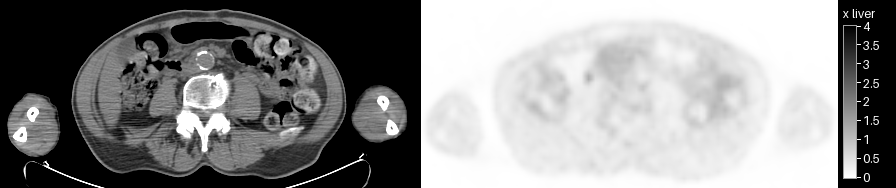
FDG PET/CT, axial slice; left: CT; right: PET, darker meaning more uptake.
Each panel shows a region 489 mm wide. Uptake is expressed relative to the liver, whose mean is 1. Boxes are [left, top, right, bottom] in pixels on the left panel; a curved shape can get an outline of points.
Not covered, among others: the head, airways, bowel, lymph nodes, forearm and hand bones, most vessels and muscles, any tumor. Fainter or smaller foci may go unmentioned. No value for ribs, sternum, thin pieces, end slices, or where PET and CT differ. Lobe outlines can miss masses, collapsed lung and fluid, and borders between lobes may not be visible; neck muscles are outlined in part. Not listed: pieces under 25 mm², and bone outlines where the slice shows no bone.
Level of the iliac crests.
Liver: [98, 56, 120, 119]. Aorta [195, 51, 214, 68]: mean uptake 1.0 times the liver's. Left deep back muscles [210, 132, 260, 168]: mean uptake 0.4 times the liver's. Right deep back muscles, [149, 129, 198, 169], mean uptake 0.4 times the liver's. The left psoas is at [235, 77, 258, 118], mean uptake 0.3 times the liver's. The right psoas is at [150, 80, 176, 115], mean uptake 0.3 times the liver's. Left ilium: [282, 128, 299, 134]. Vertebrae (parts of two levels), [183, 76, 227, 108] and outline 183,111 195,116 203,128 213,116 219,117 221,128 218,130 213,127 207,134 205,151 202,150 202,139 198,130 193,126 189,131 184,123 178,121 and [220, 117, 229, 131], mean uptake 0.6 times the liver's.